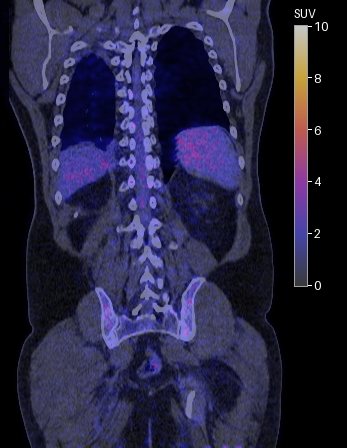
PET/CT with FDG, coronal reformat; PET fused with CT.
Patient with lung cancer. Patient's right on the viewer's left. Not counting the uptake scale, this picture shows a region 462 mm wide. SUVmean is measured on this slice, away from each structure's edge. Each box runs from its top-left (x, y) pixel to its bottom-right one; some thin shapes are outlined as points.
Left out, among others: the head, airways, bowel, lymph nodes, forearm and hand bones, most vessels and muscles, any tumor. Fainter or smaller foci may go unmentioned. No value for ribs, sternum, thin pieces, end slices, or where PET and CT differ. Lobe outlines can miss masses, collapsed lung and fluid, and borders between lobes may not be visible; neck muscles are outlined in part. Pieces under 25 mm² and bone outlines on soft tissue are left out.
The plane lies in the back part of the trunk.
The liver is at (59, 144) to (106, 196), SUVmean about 2.3. The left lower lobe is at (154, 28) to (228, 181), SUVmean about 0.6. Right lower lobe, (61, 52) to (113, 149), SUVmean about 1.0. The spleen is at (176, 127) to (238, 188), SUVmean about 2.4. Left deep back muscles, (155, 251) to (190, 290) and (140, 0) to (160, 33), SUVmean about 1.0. Right deep back muscles, (96, 236) to (140, 306) and (110, 4) to (133, 40), SUVmean about 0.9. Left gluteus maximus, (212, 324) to (265, 447), SUVmean about 0.6. The right gluteus maximus is at (33, 319) to (128, 447), SUVmean about 0.6. Left gluteus medius, (195, 283) to (234, 353), SUVmean about 0.7. Right gluteus medius, (79, 291) to (99, 335), SUVmean about 0.7. Left ilium (179, 277) to (203, 340): SUVmean about 2.2. Left ischium at (185, 392) to (193, 417). Right ilium (96, 287) to (117, 348): SUVmean about 2.2. The sacrum is at (115, 304) to (179, 344) and (132, 304) to (140, 314), SUVmean about 1.6. The left scapula is at outline (227, 0) (233, 0) (227, 21) (234, 39) (239, 89) (236, 89) (234, 47) (226, 22) (216, 16) (211, 16) (207, 12) (209, 9) (212, 11) (222, 9), SUVmean about 1.1. Right scapula outline (34, 0) (41, 0) (46, 20) (52, 30) (62, 32) (63, 28) (65, 30) (70, 28) (70, 31) (65, 35) (59, 36) (54, 33) (50, 37) (50, 55) (44, 67) (44, 76) (47, 82) (44, 89) (42, 69) (48, 55) (49, 36) (44, 22) (40, 20) (37, 14): SUVmean about 0.7. Vertebrae (parts of 17 levels), (133, 7) to (137, 14) and (134, 19) to (138, 29) and (150, 26) to (158, 36) and (115, 28) to (117, 33) and (130, 32) to (146, 42) and (115, 41) to (134, 57) and (137, 43) to (149, 53) and (120, 54) to (130, 66) and (140, 54) to (145, 65) and (124, 71) to (129, 81) and (141, 73) to (143, 81) and (127, 90) to (131, 98) and (141, 90) to (146, 102) and (129, 107) to (132, 117) and (141, 107) to (149, 119) and (129, 122) to (133, 132) and (143, 122) to (149, 134) and (129, 139) to (134, 147) and (143, 139) to (150, 151) and (127, 154) to (134, 166) and (145, 156) to (153, 168) and (127, 174) to (133, 186) and (147, 176) to (152, 186) and (150, 197) to (154, 207) and (127, 199) to (135, 209) and (126, 216) to (143, 246) and (148, 217) to (161, 245) and (116, 225) to (122, 230) and (155, 236) to (159, 246) and (129, 238) to (135, 246) and (171, 242) to (176, 248) and (139, 246) to (156, 265) and (159, 261) to (161, 265) and (141, 266) to (153, 282) and (157, 279) to (161, 286) and (141, 285) to (156, 299), SUVmean about 1.7. Right ribs: (71, 41) to (85, 51) and (103, 41) to (114, 50) and (112, 56) to (119, 65) and (65, 58) to (74, 66) and (116, 69) to (123, 80) and (60, 75) to (67, 83) and (118, 86) to (125, 96) and (56, 94) to (64, 104) and (120, 101) to (126, 113) and (54, 116) to (62, 126) and (121, 118) to (127, 128) and (51, 137) to (59, 145) and (120, 137) to (127, 145) and (52, 157) to (58, 170) and (120, 157) to (126, 164) and (120, 184) to (126, 190) and (55, 191) to (61, 203) and (75, 212) to (76, 216). Left ribs at (185, 22) to (201, 31) and (159, 24) to (172, 33) and (204, 37) to (211, 46) and (151, 41) to (156, 50) and (208, 51) to (215, 57) and (146, 56) to (151, 65) and (213, 66) to (220, 74) and (146, 69) to (151, 81) and (218, 81) to (225, 89) and (147, 84) to (151, 96) and (148, 101) to (151, 111) and (223, 101) to (228, 111) and (149, 116) to (153, 126) and (230, 127) to (236, 138) and (151, 135) to (154, 143) and (238, 156) to (243, 168) and (154, 157) to (158, 168) and (154, 180) to (159, 186) and (237, 193) to (241, 203).